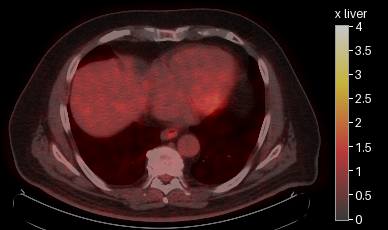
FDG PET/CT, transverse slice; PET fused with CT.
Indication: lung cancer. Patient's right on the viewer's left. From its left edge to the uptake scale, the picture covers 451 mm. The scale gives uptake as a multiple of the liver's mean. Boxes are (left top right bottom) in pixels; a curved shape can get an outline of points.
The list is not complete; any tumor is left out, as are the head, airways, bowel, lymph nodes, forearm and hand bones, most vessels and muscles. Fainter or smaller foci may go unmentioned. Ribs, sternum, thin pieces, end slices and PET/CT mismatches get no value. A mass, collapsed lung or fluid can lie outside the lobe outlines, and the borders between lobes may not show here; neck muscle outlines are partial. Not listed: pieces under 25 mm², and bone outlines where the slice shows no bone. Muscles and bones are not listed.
Lower chest and upper abdomen.
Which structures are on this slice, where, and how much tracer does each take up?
The liver is at (70 57 148 135), here 1.0 times the whole liver's mean. Left lower lobe (191 88 263 183): mean uptake 0.4 times the liver's. Right lower lobe (68 110 159 185): mean uptake 0.4 times the liver's. Right middle lobe at (79 45 111 65). The left upper lobe is at (250 57 263 90). Myocardium outline 220,52 230,55 236,64 234,81 226,97 215,110 198,116 194,112 208,105 224,83 228,74 228,63 224,59 212,63 190,91 186,102 183,100 181,90 202,61: mean uptake 0.9 times the liver's. Left atrium: (176 110 189 120). The right atrium is at (148 73 180 115), mean uptake 0.8 times the liver's. The left ventricle is at (187 60 227 111), mean uptake 1.1 times the liver's. Right ventricle, (154 46 220 91), mean uptake 0.7 times the liver's. Aorta, (178 134 200 156), mean uptake 0.8 times the liver's. The inferior vena cava is at (155 113 169 119).